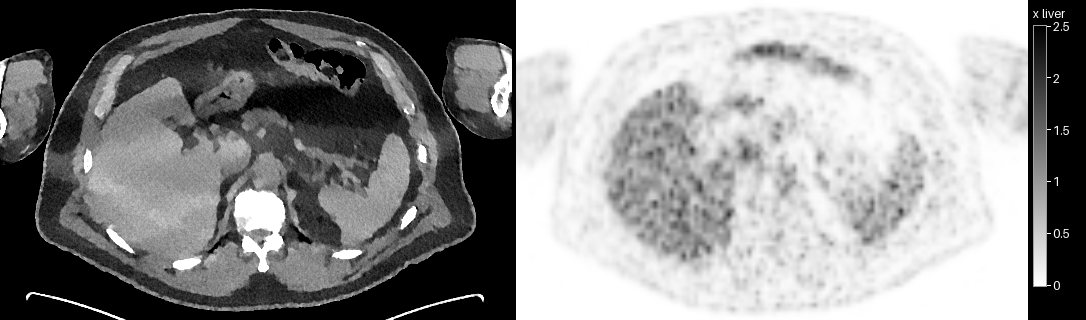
PET/CT with FDG, axial slice; left: CT; right: PET, darker meaning more uptake.
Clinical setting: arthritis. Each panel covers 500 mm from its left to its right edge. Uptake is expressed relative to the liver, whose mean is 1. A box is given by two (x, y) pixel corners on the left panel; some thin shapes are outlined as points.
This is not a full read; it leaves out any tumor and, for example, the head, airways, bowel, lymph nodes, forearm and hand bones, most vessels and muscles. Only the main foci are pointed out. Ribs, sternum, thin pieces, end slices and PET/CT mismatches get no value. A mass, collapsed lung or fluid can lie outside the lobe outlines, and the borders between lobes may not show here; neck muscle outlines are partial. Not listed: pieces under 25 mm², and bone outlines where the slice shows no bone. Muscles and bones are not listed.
Abdomen.
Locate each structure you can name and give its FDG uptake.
| Structure | Location | Uptake |
|---|---|---|
| left adrenal gland | (299, 169)-(307, 180) | - |
| right adrenal gland | (219, 173)-(228, 184) | - |
| gallbladder | (158, 115)-(177, 126) | - |
| liver | (90, 78)-(249, 257) | here 1.0 times the whole liver's mean |
| pancreas | (239, 107)-(287, 131) | mean uptake 0.4 times the liver's |
| spleen | (319, 133)-(410, 246) | mean uptake 0.8 times the liver's |
| stomach | (198, 70)-(252, 111) | mean uptake 0.5 times the liver's |
| aorta | (253, 161)-(280, 189) | mean uptake 0.7 times the liver's |
| inferior vena cava | (221, 155)-(248, 172) | mean uptake 0.8 times the liver's |
| portal and splenic vein | outline (307, 150) (337, 155) (344, 162) (347, 171) (360, 181) (360, 186) (358, 188) (350, 178) (345, 180) (341, 170) (334, 163) (310, 157) (305, 152) and (192, 136)-(214, 152) | mean uptake 0.5 times the liver's |